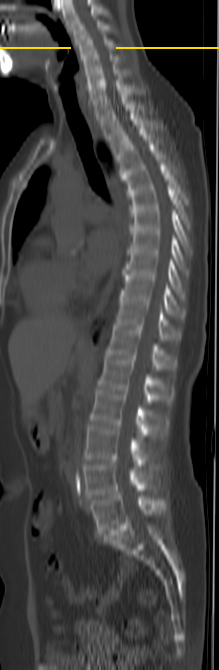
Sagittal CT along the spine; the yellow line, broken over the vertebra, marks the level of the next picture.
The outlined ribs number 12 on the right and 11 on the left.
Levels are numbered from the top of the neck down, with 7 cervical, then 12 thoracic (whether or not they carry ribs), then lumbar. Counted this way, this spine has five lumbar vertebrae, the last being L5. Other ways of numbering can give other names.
Level: C4.
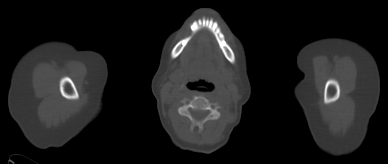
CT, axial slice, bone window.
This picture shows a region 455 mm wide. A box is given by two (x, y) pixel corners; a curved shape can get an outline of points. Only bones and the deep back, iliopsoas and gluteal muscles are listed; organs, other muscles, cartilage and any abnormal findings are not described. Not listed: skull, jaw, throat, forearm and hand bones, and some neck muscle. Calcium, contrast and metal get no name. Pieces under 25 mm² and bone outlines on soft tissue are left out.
Structures:
- C4 vertebra: (178, 96)-(220, 132)
- Left humerus: (324, 77)-(340, 103)
- Right humerus: (59, 75)-(78, 99)